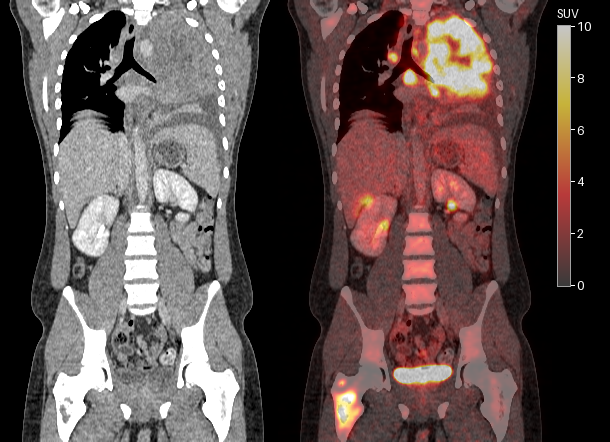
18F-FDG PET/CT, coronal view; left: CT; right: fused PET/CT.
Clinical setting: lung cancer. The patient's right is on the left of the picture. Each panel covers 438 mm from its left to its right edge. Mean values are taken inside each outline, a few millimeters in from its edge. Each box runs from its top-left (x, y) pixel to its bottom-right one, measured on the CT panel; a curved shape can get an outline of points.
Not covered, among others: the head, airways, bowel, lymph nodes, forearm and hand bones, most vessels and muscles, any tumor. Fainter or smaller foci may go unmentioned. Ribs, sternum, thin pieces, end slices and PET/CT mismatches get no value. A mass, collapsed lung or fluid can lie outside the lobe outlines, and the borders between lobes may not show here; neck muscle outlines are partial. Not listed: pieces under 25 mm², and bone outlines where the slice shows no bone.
The plane lies in the middle of the trunk.
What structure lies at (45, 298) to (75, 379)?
Right gluteus medius, SUVmean about 0.8.
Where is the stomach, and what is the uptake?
At (153, 137) to (183, 166); SUVmean about 2.3.
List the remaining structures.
Left inferior pubic (ischiopubic) ramus: (159, 403) to (169, 417)
Left femur: (185, 361) to (238, 441); SUVmean about 0.8
Left adrenal gland: (154, 165) to (155, 169)
Right clavicle: (79, 2) to (88, 12)
Right scapula: (43, 7) to (64, 38) and (43, 77) to (47, 109) and (69, 4) to (78, 14); SUVmean about 1.8
Aorta: (131, 127) to (147, 199) and (140, 41) to (152, 57) and (135, 116) to (139, 124); SUVmean about 1.9
Pulmonary artery: (105, 73) to (110, 78)
Right adrenal gland: (114, 187) to (122, 194)
Right ilium and acetabulum: outline (65, 287) (71, 288) (75, 302) (87, 323) (95, 330) (103, 330) (105, 333) (103, 351) (108, 363) (110, 390) (105, 387) (102, 389) (106, 381) (104, 375) (103, 377) (94, 366) (85, 366) (81, 362) (85, 349) (85, 333) (81, 320) (63, 293) (63, 288); SUVmean about 1.5
Right iliopsoas: (74, 219) to (125, 327); SUVmean about 0.8
Vertebrae (parts of 7 levels): (119, 0) to (127, 1) and (132, 0) to (153, 10) and (156, 0) to (169, 5) and (134, 11) to (150, 23) and (137, 204) to (143, 207) and (128, 214) to (153, 231) and (126, 236) to (155, 254) and (123, 260) to (157, 278) and (124, 283) to (157, 302); SUVmean about 3.2
Right lower lobe: (59, 86) to (123, 141); SUVmean about 0.6
Right iliac vein: (119, 298) to (125, 310)
Right femur: (53, 365) to (103, 441); SUVmean about 0.5 away from the foci
Sacrum: (129, 307) to (155, 314)
Left clavicle: (187, 0) to (195, 10)
Liver: (59, 122) to (120, 227) and (154, 131) to (171, 141) and (128, 146) to (131, 164); SUVmean about 2.0
Right humerus: (32, 0) to (59, 16); SUVmean about 0.4
Left iliac vein: (157, 298) to (169, 323)
Left atrium: (119, 86) to (137, 100); SUVmean about 1.5
Right kidney: (72, 195) to (118, 256); SUVmean about 2.5
Right inferior pubic (ischiopubic) ramus: (120, 405) to (129, 419)
Right ribs: (123, 7) to (131, 14) and (90, 13) to (104, 21) and (69, 36) to (75, 42) and (62, 51) to (66, 59) and (58, 66) to (62, 74) and (55, 82) to (59, 91) and (56, 99) to (61, 108) and (57, 118) to (61, 128) and (54, 142) to (57, 154) and (54, 170) to (58, 183) and (60, 200) to (62, 207)
Left scapula: (201, 0) to (206, 3)
Right gluteus minimus: (62, 328) to (84, 370); SUVmean about 0.8
Inferior vena cava: (117, 135) to (129, 188); SUVmean about 1.7
Spleen: (171, 125) to (219, 196); SUVmean about 2.4
Right middle lobe: (60, 77) to (103, 96); SUVmean about 0.3
Left ilium and acetabulum: outline (212, 281) (216, 281) (218, 286) (207, 305) (202, 318) (202, 330) (200, 331) (202, 333) (200, 335) (202, 337) (202, 347) (207, 359) (202, 364) (200, 362) (192, 364) (186, 369) (186, 372) (184, 368) (181, 377) (184, 382) (188, 380) (189, 383) (188, 385) (177, 387) (179, 367) (182, 352) (184, 351) (181, 331) (184, 326) (191, 326) (200, 316) (206, 301) (207, 290); SUVmean about 1.6
Right upper lobe: (62, 11) to (125, 81); SUVmean about 0.4 outside the foci
Left iliopsoas: (156, 215) to (205, 327); SUVmean about 0.8
Urinary bladder: (117, 369) to (142, 381) and (150, 369) to (166, 377); peak over SUV 10, where the scale ends
Left gluteus minimus: outline (204, 326) (209, 328) (214, 347) (223, 363) (221, 368) (218, 368) (208, 355) (204, 340); SUVmean about 0.9
Left humerus: (217, 0) to (245, 12); SUVmean about 0.3
Left gluteus medius: (206, 290) to (239, 364); SUVmean about 0.9
Left kidney: (153, 169) to (197, 222); SUVmean about 2.8
Left ribs: (186, 19) to (197, 25) and (205, 34) to (211, 42) and (212, 51) to (217, 57) and (215, 66) to (221, 74) and (218, 81) to (223, 89) and (218, 96) to (223, 106) and (219, 114) to (224, 124) and (223, 137) to (226, 147) and (224, 167) to (227, 177) and (217, 199) to (221, 207)
Increased uptake in or close to the urinary bladder lies at (115, 363) to (174, 385); peak over SUV 10, where the scale ends. Increased uptake in or close to the left kidney lies at (160, 185) to (164, 192), (168, 199) to (179, 211) and (171, 182) to (178, 188); brightest of these: peak over SUV 10, where the scale ends. Increased uptake in or close to the right kidney lies at (78, 195) to (95, 216) and (94, 219) to (110, 242); brightest of these: peak SUV 7.8 in this picture.
Increased uptake in the chest, left of the midline covers (123, 13) to (215, 102) (peak over SUV 10, where the scale ends). An area of increased uptake lies in the right femur, covering (57, 390) to (81, 428); peak over SUV 10, where the scale ends. There is a focus of increased uptake in the chest, right of the midline, next to the right upper lobe (peak SUV 9.1 in this picture), at (108, 51) to (121, 63). Focal uptake in the right femur, at (60, 380) to (66, 385): peak SUV 6.2 in this picture. Focal uptake at the edge of the right upper lobe, at (121, 13) to (129, 25): peak SUV 3.7 in this picture. A focus of increased uptake lies at the edge of the right upper lobe, at (119, 34) to (121, 38); peak SUV 3.0 in this picture.